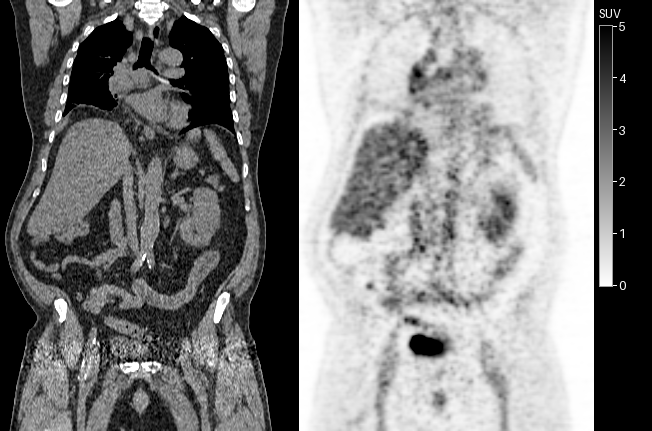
PET/CT with FDG, coronal slice; left: CT; right: PET, darker meaning more uptake.
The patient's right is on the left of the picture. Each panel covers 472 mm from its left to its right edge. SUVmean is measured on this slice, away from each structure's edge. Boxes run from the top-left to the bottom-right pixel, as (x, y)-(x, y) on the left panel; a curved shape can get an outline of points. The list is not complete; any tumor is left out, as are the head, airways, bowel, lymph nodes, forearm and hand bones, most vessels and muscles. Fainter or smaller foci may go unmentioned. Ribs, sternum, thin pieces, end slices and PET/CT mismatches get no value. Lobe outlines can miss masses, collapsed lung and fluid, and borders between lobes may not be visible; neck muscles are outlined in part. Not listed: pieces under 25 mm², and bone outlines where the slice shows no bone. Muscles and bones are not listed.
The plane lies in the middle of the trunk.
Left adrenal gland at (170, 169)-(182, 177). Urinary bladder, (110, 335)-(146, 355), peak above SUV 5, the top of the scale. The left kidney is at (180, 187)-(219, 246), SUVmean 2.8. The liver is at (26, 118)-(128, 237). Left lower lobe at (180, 103)-(233, 132). The right middle lobe is at (75, 86)-(116, 108) and (64, 103)-(73, 113). Left upper lobe (169, 17)-(228, 113): SUVmean 0.6. Right upper lobe, (66, 19)-(132, 106), SUVmean 0.5. Pancreas at (206, 176)-(219, 188). Spleen: outline (203, 129) (212, 129) (216, 140) (222, 144) (224, 153) (238, 174) (237, 181) (233, 181) (219, 161) (213, 158) (209, 142) (205, 140) and (186, 127)-(200, 140). The stomach is at (174, 146)-(197, 168). Myocardium (171, 105)-(185, 126): SUVmean 1.9. The left atrium is at (131, 90)-(165, 119), SUVmean 2.0. Aorta (140, 152)-(161, 256) and (159, 49)-(182, 65): SUVmean 2.5. The left external iliac or femoral artery is at (181, 337)-(191, 351). The left common iliac artery is at (147, 253)-(154, 269). The right external iliac or femoral artery is at outline (93, 326) (96, 326) (94, 344) (90, 352) (85, 378) (81, 379) (78, 377) (82, 360) (86, 355) (89, 332). Right common iliac artery (129, 255)-(144, 273): SUVmean 1.9. Left femoral vein (180, 349)-(193, 378): SUVmean 1.8. Right external iliac or femoral vein (88, 347)-(97, 378): SUVmean 1.8. Inferior vena cava, (120, 159)-(137, 254), SUVmean 1.9. The portal and splenic vein is at (200, 169)-(204, 173). Pulmonary artery, (115, 71)-(130, 87) and (166, 69)-(183, 80), SUVmean 2.4 outside the focus.
On PET there is increased uptake at (206, 202)-(209, 203), in or next to the left kidney (peak SUV 4.9 in this picture).
There is a focus of increased uptake at the edge of the pulmonary artery (peak above SUV 5, the top of the scale), at (114, 67)-(121, 78).